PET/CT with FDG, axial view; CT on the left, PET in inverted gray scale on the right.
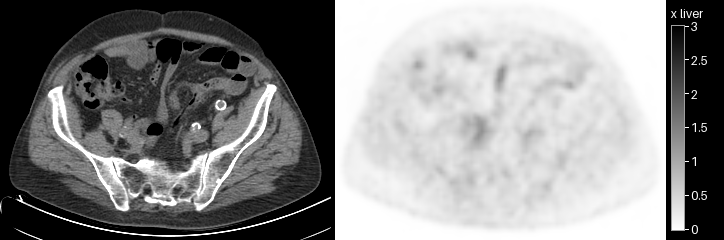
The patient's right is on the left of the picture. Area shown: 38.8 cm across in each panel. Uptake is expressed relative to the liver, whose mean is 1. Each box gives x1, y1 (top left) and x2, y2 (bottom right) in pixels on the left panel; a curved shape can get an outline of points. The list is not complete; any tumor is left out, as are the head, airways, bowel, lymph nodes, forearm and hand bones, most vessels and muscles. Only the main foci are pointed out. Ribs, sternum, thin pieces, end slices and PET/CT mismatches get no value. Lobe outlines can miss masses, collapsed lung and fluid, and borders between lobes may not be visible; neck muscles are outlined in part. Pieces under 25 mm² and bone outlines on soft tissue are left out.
Pelvis.
Anatomy and uptake:
- Left iliac artery: x1=215 y1=100 x2=225 y2=109
- Right iliac artery: x1=120 y1=122 x2=130 y2=137
- Left iliac vein: x1=190 y1=130 x2=208 y2=142
- Right iliac vein: x1=126 y1=130 x2=138 y2=143
- Left deep back muscles: x1=177 y1=204 x2=187 y2=210
- Right deep back muscles: x1=133 y1=200 x2=154 y2=210
- Left gluteus maximus: x1=215 y1=172 x2=276 y2=207; mean uptake 0.3 times the liver's
- Right gluteus maximus: x1=62 y1=180 x2=109 y2=207; mean uptake 0.3 times the liver's
- Left gluteus medius: outline 286,110 293,115 298,130 292,159 226,184 237,169 279,132 282,115; mean uptake 0.4 times the liver's
- Right gluteus medius: outline 35,121 42,124 53,141 94,172 101,184 100,188 71,174 45,168 33,160 29,152 29,135; mean uptake 0.4 times the liver's
- Left gluteus minimus: outline 274,96 281,100 284,108 274,133 259,148 242,159 245,149 264,131 269,119 269,105; mean uptake 0.3 times the liver's
- Right gluteus minimus: outline 45,107 49,110 53,128 69,147 55,140 48,133 44,119
- Left iliopsoas: x1=211 y1=88 x2=264 y2=146; mean uptake 0.4 times the liver's
- Right iliopsoas: x1=66 y1=103 x2=123 y2=155; mean uptake 0.4 times the liver's
- Left ilium: outline 269,84 275,86 275,91 268,105 263,131 238,155 211,201 198,210 194,202 203,187 204,168 209,154 233,142 246,130; mean uptake 0.5 times the liver's
- Right ilium: outline 61,86 69,131 88,151 103,158 113,158 115,174 127,195 126,210 115,206 92,162 55,130 52,103 48,94; mean uptake 0.5 times the liver's
- Sacrum: x1=113 y1=155 x2=206 y2=205; mean uptake 0.5 times the liver's